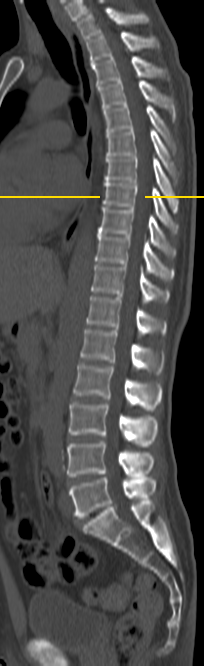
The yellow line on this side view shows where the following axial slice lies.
The line crosses the T8 vertebral body.
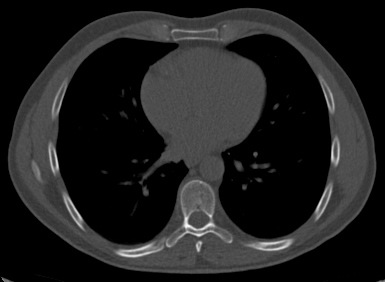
Transverse CT slice, bone window.
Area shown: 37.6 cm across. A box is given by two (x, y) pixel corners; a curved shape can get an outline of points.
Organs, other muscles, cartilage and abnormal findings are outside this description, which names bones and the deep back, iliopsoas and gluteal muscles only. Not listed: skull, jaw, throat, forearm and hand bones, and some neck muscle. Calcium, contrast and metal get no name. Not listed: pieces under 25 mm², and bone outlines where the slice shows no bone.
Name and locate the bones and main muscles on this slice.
Anatomy:
- Part of T7: (196, 239)-(201, 251)
- T8: outline (193, 179) (211, 187) (214, 193) (212, 222) (231, 233) (231, 242) (225, 242) (214, 232) (201, 235) (187, 232) (174, 245) (165, 245) (167, 238) (184, 222) (181, 190)
- Left rib 5: (319, 76)-(334, 114)
- Left rib 6: (332, 138)-(338, 166)
- Left rib 7: (315, 184)-(331, 220)
- Left rib 8: (241, 239)-(291, 249)
- Right rib 5: (52, 81)-(66, 120)
- Right rib 6: (48, 142)-(58, 175)
- Right rib 7: (64, 193)-(84, 231)
- Right rib 8: (116, 237)-(165, 257)
- Sternum: (170, 28)-(218, 40)
- Right scapula: (32, 162)-(39, 179)
- Left paraspinal muscles: (204, 236)-(246, 260)
- Right paraspinal muscles: (161, 238)-(194, 260)